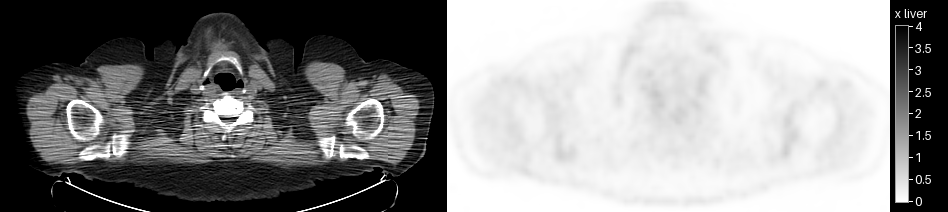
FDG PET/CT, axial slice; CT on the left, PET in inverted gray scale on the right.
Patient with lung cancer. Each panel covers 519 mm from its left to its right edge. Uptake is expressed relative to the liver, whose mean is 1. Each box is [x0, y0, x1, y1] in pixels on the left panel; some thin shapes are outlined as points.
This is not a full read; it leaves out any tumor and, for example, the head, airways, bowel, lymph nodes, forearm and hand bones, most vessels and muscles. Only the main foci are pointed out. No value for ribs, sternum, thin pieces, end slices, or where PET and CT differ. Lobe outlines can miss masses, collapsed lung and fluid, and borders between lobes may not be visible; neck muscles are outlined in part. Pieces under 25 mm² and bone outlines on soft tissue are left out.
The slice passes through the middle of the neck.
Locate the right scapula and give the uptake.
At [82, 141, 110, 159]; mean uptake 0.3 times the liver's.
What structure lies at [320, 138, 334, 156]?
Left clavicle.
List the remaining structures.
Cervical vertebrae (parts of two levels): [213, 94, 241, 113] and [237, 106, 242, 113] and [204, 110, 221, 123] and [237, 111, 252, 122] and [221, 122, 242, 131]
Right deep back muscles (part): [201, 134, 209, 144]
Right humerus: [67, 99, 102, 139]; mean uptake 0.2 times the liver's
Left humerus: [347, 99, 383, 139]; mean uptake 0.1 times the liver's
Left scapula: [339, 140, 366, 158]; mean uptake 0.2 times the liver's
Left deep back muscles (part): [238, 134, 248, 146]
Right clavicle: [112, 134, 127, 155]